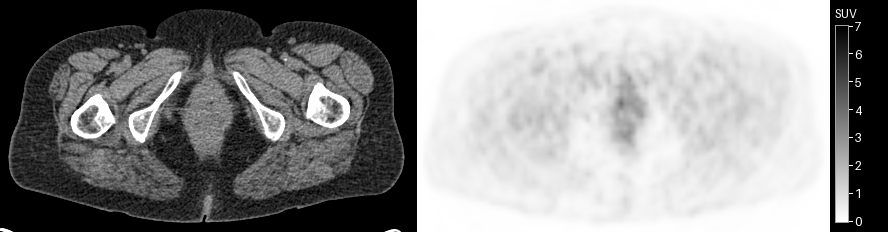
18F-FDG PET/CT, axial slice; CT on the left, PET in inverted gray scale on the right.
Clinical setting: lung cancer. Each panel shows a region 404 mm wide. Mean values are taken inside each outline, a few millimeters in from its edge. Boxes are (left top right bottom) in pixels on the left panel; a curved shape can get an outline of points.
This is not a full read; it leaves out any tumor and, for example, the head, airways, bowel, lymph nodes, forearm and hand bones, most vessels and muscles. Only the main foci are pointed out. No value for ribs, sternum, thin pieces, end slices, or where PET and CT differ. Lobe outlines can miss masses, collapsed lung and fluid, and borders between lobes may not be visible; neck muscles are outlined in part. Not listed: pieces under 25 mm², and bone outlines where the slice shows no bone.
The slice passes through the pelvis.
The left gluteus maximus is at (238 134 352 198), mean SUV 0.7. Right gluteus maximus, (65 145 178 198), mean SUV 0.7. The left iliopsoas muscle is at (304 74 318 87). Right iliopsoas muscle at (99 88 104 93). Left ischiopubic ramus and ischium outline 232,72 243,77 262,106 281,114 284,125 277,139 265,135 258,114 236,84: mean SUV 1.1. Right ischiopubic ramus and ischium, outline 175,72 181,72 177,85 158,105 144,141 138,141 130,130 128,119 133,112 151,106, mean SUV 1.3. Left femur, (306 83 349 127), mean SUV 1.2. Right femur (71 94 115 137): mean SUV 1.1.